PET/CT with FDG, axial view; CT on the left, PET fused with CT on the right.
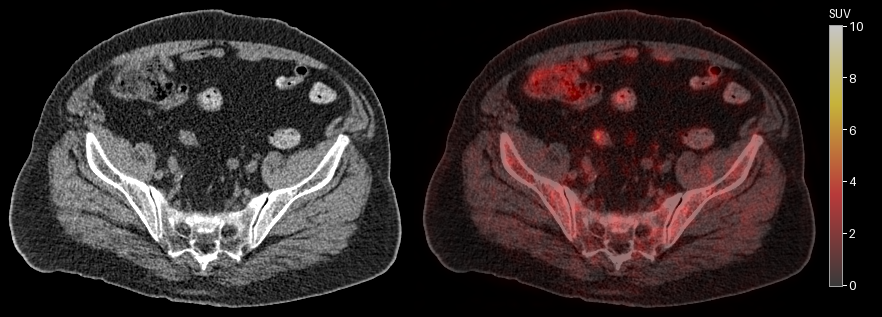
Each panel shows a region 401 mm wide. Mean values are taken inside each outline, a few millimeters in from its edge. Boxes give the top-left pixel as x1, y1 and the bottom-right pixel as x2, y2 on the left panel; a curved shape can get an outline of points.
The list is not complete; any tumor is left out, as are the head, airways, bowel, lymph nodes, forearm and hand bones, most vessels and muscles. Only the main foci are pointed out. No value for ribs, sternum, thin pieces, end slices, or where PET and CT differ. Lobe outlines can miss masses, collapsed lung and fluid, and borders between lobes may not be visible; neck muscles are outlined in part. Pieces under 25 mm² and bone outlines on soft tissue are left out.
Pelvis.
[{"structure": "left iliac artery", "location": "x1=227 y1=158 x2=239 y2=168"}, {"structure": "right iliac artery", "location": "x1=155 y1=170 x2=162 y2=178"}, {"structure": "left iliac vein", "location": "x1=246 y1=161 x2=257 y2=172"}, {"structure": "right iliac vein", "location": "x1=167 y1=158 x2=177 y2=171"}, {"structure": "left paraspinal muscles", "location": "x1=217 y1=258 x2=231 y2=272"}, {"structure": "right paraspinal muscles", "location": "x1=175 y1=255 x2=197 y2=268"}, {"structure": "left gluteus maximus", "location": "x1=244 y1=226 x2=350 y2=279", "uptake": "mean SUV 0.9"}, {"structure": "right gluteus maximus", "location": "x1=58 y1=210 x2=163 y2=271", "uptake": "mean SUV 0.9"}, {"structure": "left gluteus medius", "location": "outline 354,159 362,161 368,172 365,197 356,214 294,231 278,231 280,224 301,207 336,190 346,178", "uptake": "mean SUV 1.1"}, {"structure": "right gluteus medius", "location": "outline 58,146 65,147 72,168 87,186 122,204 136,217 120,220 103,212 58,205 50,188 49,171 50,152", "uptake": "mean SUV 0.8"}, {"structure": "left gluteus minimus", "location": "outline 344,149 350,150 350,160 336,186 313,200 295,205 300,196 319,189 332,177"}, {"structure": "right gluteus minimus", "location": "outline 72,135 82,141 89,166 116,187 122,195 120,197 98,188 81,174 69,146", "uptake": "mean SUV 0.8"}, {"structure": "left iliopsoas muscle", "location": "x1=263 y1=138 x2=334 y2=188", "uptake": "mean SUV 1.1"}, {"structure": "right iliopsoas muscle", "location": "x1=90 y1=126 x2=154 y2=178", "uptake": "mean SUV 0.8"}, {"structure": "left iliac bone", "location": "outline 340,135 346,136 348,143 340,152 331,177 319,188 295,198 265,237 252,246 254,227 267,202 266,195 293,186 308,175 332,151", "uptake": "mean SUV 2.1"}, {"structure": "right iliac bone", "location": "outline 87,133 97,139 113,166 148,187 156,207 156,237 150,234 126,195 90,166", "uptake": "mean SUV 2.1"}, {"structure": "sacrum", "location": "x1=152 y1=190 x2=265 y2=269", "uptake": "mean SUV 1.7"}]